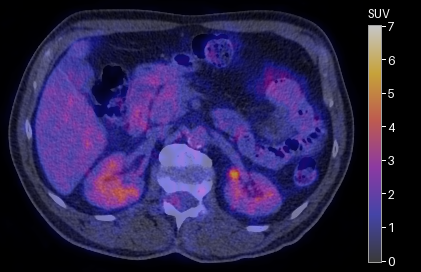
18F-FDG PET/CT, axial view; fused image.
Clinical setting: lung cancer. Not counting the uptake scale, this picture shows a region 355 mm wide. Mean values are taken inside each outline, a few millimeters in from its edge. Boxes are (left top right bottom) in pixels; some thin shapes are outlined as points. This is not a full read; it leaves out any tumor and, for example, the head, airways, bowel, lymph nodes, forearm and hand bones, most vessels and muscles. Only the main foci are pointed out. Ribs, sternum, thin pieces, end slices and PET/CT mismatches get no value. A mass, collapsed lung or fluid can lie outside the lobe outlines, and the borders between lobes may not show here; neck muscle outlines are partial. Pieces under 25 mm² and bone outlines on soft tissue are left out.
Abdominal level.
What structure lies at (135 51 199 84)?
Stomach, SUVmean 1.8.
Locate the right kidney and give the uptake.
At (85 153 144 209); SUVmean 3.0.
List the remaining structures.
Left deep back muscles: (183 217 250 252); SUVmean 0.6
Left ribs: (332 140 338 155) and (292 202 307 216) and (248 225 267 230)
Right ribs: (26 119 31 136) and (49 193 64 206) and (95 216 113 220)
Aorta: (186 125 208 146); SUVmean 1.9
Inferior vena cava: (146 125 167 138)
Left kidney: (225 173 281 215); SUVmean 2.5
Gallbladder: (62 56 93 92); SUVmean 1.7
Right deep back muscles: (89 214 171 246); SUVmean 0.5
Left psoas: (209 193 213 201)
Pancreas: (151 77 188 123); SUVmean 2.0
Right psoas: (148 174 156 195)
Vertebrae (parts of two levels): (160 146 211 166) and (160 179 211 198) and outline 164,204 171,205 176,212 180,213 200,205 205,210 205,214 200,211 194,217 187,215 178,227 175,216 166,214 164,211; SUVmean 1.4
Liver: (35 62 105 193) and (66 40 88 58); SUVmean 2.0
On PET there is increased uptake at (230 171 238 178), in or next to the left kidney (peak SUV 5.3 in this picture). Increased uptake in or close to the right kidney lies at (115 190 122 198); peak SUV 4.2 in this picture.